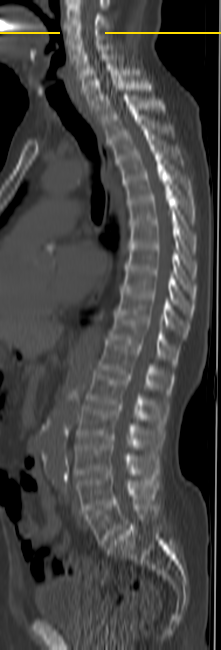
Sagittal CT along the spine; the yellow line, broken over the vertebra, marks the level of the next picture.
The line crosses the C3 vertebral body.
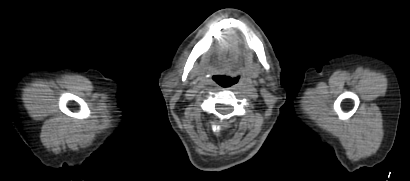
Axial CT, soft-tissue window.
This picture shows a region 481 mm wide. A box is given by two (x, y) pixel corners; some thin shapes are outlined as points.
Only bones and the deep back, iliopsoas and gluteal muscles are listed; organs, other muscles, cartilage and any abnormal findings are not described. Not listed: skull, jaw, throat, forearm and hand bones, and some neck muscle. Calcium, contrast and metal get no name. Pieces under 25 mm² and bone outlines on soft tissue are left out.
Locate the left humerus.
At (334, 92)-(358, 119).
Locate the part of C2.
At (213, 126)-(218, 130).
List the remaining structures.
C3: (202, 91)-(246, 118)
Right humerus: (59, 93)-(89, 118)